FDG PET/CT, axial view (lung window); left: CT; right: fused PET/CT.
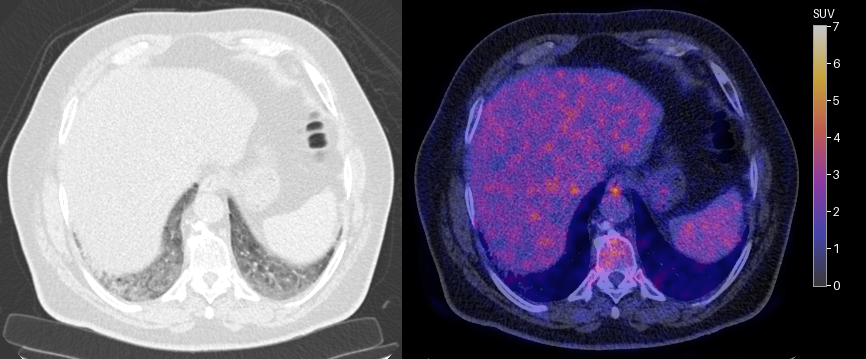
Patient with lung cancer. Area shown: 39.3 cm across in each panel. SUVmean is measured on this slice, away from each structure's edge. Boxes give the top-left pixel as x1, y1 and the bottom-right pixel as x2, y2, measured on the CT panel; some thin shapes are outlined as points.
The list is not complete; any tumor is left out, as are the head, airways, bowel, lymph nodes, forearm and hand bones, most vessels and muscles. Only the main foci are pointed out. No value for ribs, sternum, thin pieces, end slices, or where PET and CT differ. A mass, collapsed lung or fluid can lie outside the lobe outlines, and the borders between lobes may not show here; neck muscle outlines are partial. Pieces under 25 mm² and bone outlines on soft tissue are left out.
Level of the lung bases and upper abdomen.
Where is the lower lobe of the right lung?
Outline 193,182 197,184 197,191 180,214 182,262 169,264 172,270 170,269 165,276 168,280 167,284 153,285 151,289 162,292 169,287 160,295 150,298 149,295 152,292 147,290 144,293 146,288 141,287 140,282 142,285 145,284 149,276 145,270 150,266 157,271 147,286 151,288 153,281 161,278 164,269 159,270 159,268 163,267 163,263 159,261 157,266 151,264 158,260 165,250 163,231 172,208 176,207 174,205 and x1=132 y1=274 x2=138 y2=285.
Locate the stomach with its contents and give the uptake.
At x1=238 y1=159 x2=279 y2=207 and x1=261 y1=148 x2=266 y2=157; mean SUV 1.5.
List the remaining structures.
IVC: x1=169 y1=167 x2=194 y2=191; mean SUV 1.9
Vertebrae (parts of three levels): x1=189 y1=236 x2=229 y2=286 and x1=193 y1=287 x2=226 y2=301 and x1=206 y1=307 x2=212 y2=317; mean SUV 2.7
Right paraspinal muscles: x1=149 y1=295 x2=203 y2=323; mean SUV 0.9
Liver: x1=63 y1=67 x2=257 y2=271; mean SUV 2.3
Lower lobe of the left lung: outline 230,195 236,199 260,243 270,252 292,262 302,264 319,258 334,243 340,230 333,254 308,288 294,297 277,300 255,291 244,280 230,244 227,203; mean SUV 1.3
Aorta: x1=193 y1=193 x2=225 y2=221; mean SUV 1.8
Spleen: x1=263 y1=190 x2=336 y2=258; mean SUV 2.4
Left ribs: outline 317,77 321,78 328,90 334,106 335,116 326,106 314,84 and x1=344 y1=163 x2=350 y2=194 and outline 343,242 344,246 338,261 323,284 300,304 294,304 319,282 and x1=229 y1=271 x2=258 y2=299
Right ribs: x1=61 y1=101 x2=75 y2=145 and x1=60 y1=188 x2=68 y2=218 and x1=163 y1=271 x2=190 y2=299 and outline 87,272 116,300 137,305 140,310 123,310 110,303 94,289 86,275
Left paraspinal muscles: x1=215 y1=296 x2=268 y2=323; mean SUV 0.8